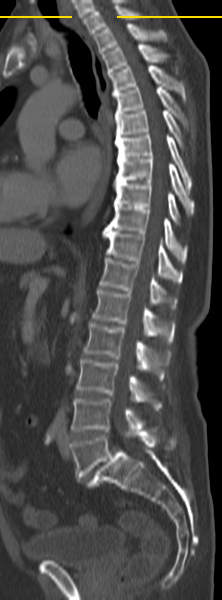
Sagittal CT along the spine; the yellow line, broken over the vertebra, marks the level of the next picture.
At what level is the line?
The line runs through the body of T1.
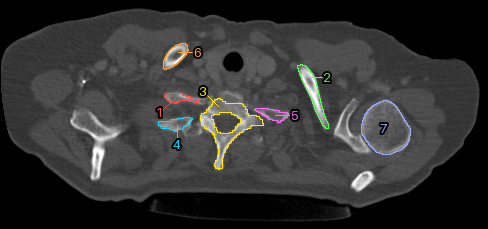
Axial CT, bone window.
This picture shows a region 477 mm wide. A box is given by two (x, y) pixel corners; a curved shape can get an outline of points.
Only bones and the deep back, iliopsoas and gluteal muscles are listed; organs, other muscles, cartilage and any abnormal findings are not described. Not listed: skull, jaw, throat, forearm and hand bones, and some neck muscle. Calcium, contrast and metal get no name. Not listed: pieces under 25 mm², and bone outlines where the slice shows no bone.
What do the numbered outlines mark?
1: right rib 1
2: left clavicle
3: T1
4: right rib 2
5: left rib 1
6: right clavicle
7: left humerus
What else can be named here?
Part of C7: (221, 90)-(242, 98)
Part of T2: (183, 121)-(202, 135) and (254, 135)-(262, 142)
Left scapula: outline (353, 100) (356, 106) (348, 119) (348, 128) (353, 134) (361, 134) (374, 151) (372, 153) (358, 153) (333, 136) (333, 128) and (351, 170)-(375, 191)
Right scapula: outline (81, 108) (90, 110) (107, 126) (123, 125) (123, 130) (105, 146) (97, 179) (90, 176) (94, 141) (88, 133) (70, 123) (74, 111)
Left paraspinal muscles: (228, 138)-(259, 168)
Right paraspinal muscles: (184, 135)-(213, 163)